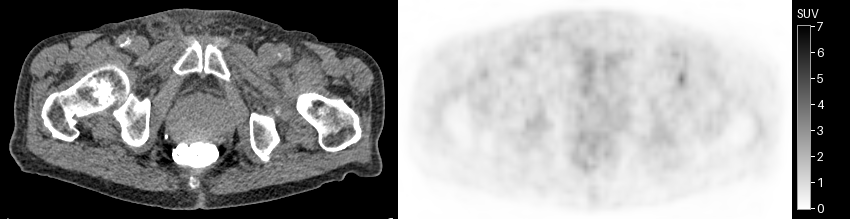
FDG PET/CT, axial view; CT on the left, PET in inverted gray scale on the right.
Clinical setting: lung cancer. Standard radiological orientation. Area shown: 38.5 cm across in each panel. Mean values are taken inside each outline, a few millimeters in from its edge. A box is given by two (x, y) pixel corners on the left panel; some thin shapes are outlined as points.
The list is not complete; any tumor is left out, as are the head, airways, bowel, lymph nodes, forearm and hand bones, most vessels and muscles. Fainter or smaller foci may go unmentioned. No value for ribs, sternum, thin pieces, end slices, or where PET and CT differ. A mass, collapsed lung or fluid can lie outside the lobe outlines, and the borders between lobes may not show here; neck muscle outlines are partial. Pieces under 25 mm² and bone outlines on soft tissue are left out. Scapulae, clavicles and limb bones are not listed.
Pelvic level.
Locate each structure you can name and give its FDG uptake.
Left iliac or femoral artery at (278, 46)-(291, 58). Right iliac or femoral artery at (118, 35)-(129, 46). Left iliac or femoral vein: (259, 44)-(275, 62). The right iliac or femoral vein is at (132, 36)-(146, 51). Left gluteus maximus (213, 153)-(340, 194): SUVmean about 0.6. Right gluteus maximus, (31, 138)-(172, 191), SUVmean about 0.6. Left iliopsoas (293, 58)-(324, 88): SUVmean about 1.1. Right iliopsoas (87, 41)-(120, 60): SUVmean about 0.9. Left hip bone (250, 113)-(278, 162) and (204, 43)-(229, 80): SUVmean about 1.6. Right hip bone, (115, 98)-(149, 146) and (173, 41)-(201, 75), SUVmean about 1.6.